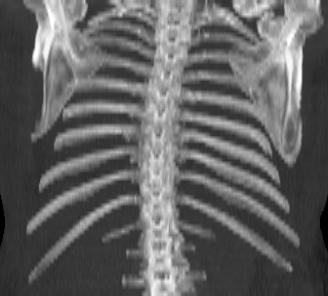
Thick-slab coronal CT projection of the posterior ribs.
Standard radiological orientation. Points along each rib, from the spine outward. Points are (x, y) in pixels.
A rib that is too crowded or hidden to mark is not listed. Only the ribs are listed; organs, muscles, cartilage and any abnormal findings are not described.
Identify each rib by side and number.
Right 1st rib: (147, 7) (127, 3)
Left 1st rib: (206, 8) (227, 11)
Right 2nd rib: (146, 19) (126, 14) (105, 16)
Left 2nd rib: (204, 20) (225, 22) (245, 31)
Right 3rd rib: (144, 36) (124, 26) (103, 25)
Left 3rd rib: (202, 38) (223, 37) (243, 45)
Right 4th rib: (143, 49) (122, 43) (102, 38)
Left 4th rib: (200, 58) (221, 56)
Right 5th rib: (140, 68) (120, 62)
Left 5th rib: (196, 76) (217, 76) (236, 84)
Right 6th rib: (136, 87) (115, 85) (95, 83)
Left 6th rib: (192, 97) (213, 98) (233, 104)
Right 7th rib: (132, 109) (112, 107) (91, 107)
Left 7th rib: (190, 116) (210, 122) (230, 126)
Right 8th rib: (130, 131) (109, 131) (88, 133)
Left 8th rib: (188, 135) (208, 140) (229, 149)
Right 9th rib: (129, 150) (108, 154) (87, 162)
Left 9th rib: (187, 154) (207, 161) (228, 171)
Right 10th rib: (128, 172) (106, 179) (86, 190)
Left 10th rib: (186, 174) (207, 182) (228, 195)
Right 11th rib: (128, 199) (108, 207) (88, 220)
Left 11th rib: (187, 200) (208, 210) (229, 222)
Right 12th rib: (130, 228) (110, 235)
Left 12th rib: (188, 227) (210, 235)